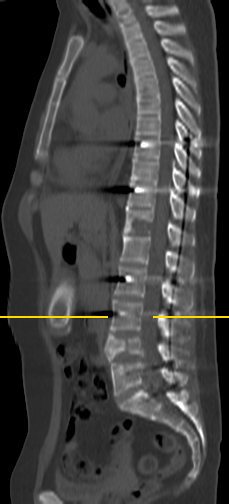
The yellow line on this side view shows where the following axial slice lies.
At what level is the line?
The slice is at L3.
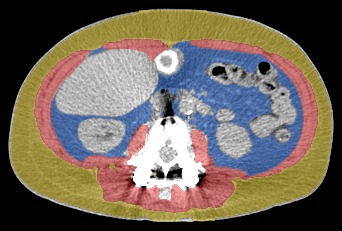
CT, axial slice, soft-tissue window, with three tissues tinted.
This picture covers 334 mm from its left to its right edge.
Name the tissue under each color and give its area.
Blue: visceral fat, 95 cm²
Yellow: subcutaneous fat, 170 cm²
Red: skeletal muscle, 101 cm²